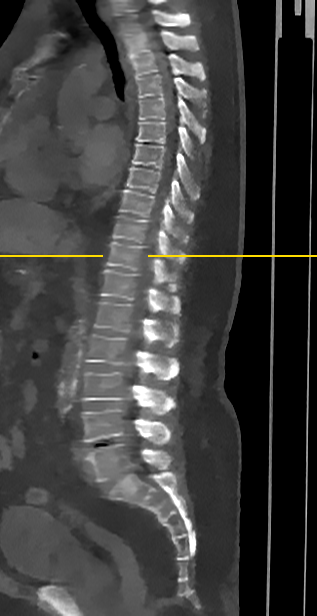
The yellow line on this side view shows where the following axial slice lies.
The line crosses the T11 vertebral body.
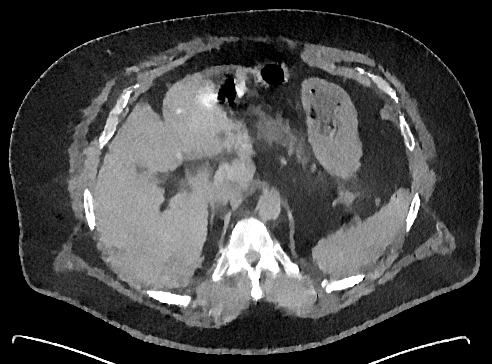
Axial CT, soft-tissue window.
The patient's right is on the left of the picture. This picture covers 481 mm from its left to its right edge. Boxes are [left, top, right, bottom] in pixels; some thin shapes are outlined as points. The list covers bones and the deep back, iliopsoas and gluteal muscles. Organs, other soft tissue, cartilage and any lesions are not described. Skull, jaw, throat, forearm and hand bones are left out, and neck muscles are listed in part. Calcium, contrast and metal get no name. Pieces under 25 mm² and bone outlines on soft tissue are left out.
[{"structure": "part of T10", "location": "[251, 272, 261, 298]"}, {"structure": "T11", "location": "[225, 218, 281, 277]"}, {"structure": "left rib 8", "location": "[401, 119, 414, 150]"}, {"structure": "left rib 9", "location": "[406, 196, 419, 232]"}, {"structure": "left rib 10", "location": "[321, 276, 360, 292]"}, {"structure": "left rib 11", "location": "[274, 244, 299, 273]"}, {"structure": "right rib 8", "location": "[100, 128, 112, 147]"}, {"structure": "right rib 9", "location": "[84, 191, 94, 230]"}, {"structure": "right rib 10", "location": "[149, 291, 189, 304]"}, {"structure": "right rib 11", "location": "[211, 255, 227, 279]"}, {"structure": "left paraspinal muscles", "location": "[261, 274, 317, 312]"}, {"structure": "right paraspinal muscles", "location": "[192, 276, 249, 323]"}]